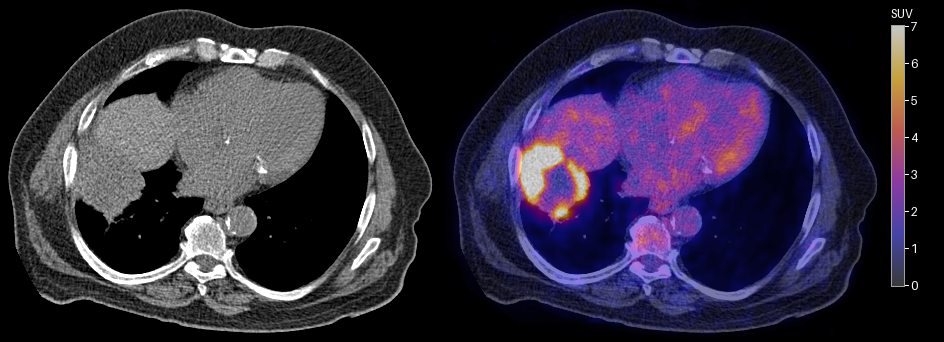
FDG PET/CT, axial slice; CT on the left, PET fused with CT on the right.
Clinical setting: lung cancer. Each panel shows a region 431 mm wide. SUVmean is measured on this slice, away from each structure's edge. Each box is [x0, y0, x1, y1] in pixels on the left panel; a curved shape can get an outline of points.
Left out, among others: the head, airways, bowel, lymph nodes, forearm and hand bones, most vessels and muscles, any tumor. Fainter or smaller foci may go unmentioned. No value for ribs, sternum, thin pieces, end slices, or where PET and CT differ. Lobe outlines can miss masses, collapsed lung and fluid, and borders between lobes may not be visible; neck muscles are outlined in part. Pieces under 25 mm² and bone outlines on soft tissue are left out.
Level of the lung bases and upper abdomen.
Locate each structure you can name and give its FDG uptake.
On this slice:
Liver: [95, 94, 174, 170]; mean SUV 2.8
Lower lobe of the left lung: [236, 156, 366, 290]; mean SUV 0.5
Lower lobe of the right lung: [76, 163, 201, 273]; mean SUV 0.9
Middle lobe of the right lung: [107, 62, 195, 102]; mean SUV 0.7
Upper lobe of the left lung: [312, 97, 365, 159]; mean SUV 0.5
Heart muscle: outline 281,85 303,85 314,90 323,103 323,127 311,150 288,173 272,181 261,181 259,174 280,165 309,133 313,121 309,99 295,93 275,96 245,124 231,129 227,129 227,125 258,94; mean SUV 2.8
Left atrium: [189, 147, 257, 196]; mean SUV 2.8
Right atrium: [170, 91, 215, 161]; mean SUV 2.2
Left ventricle: [227, 94, 312, 173]; mean SUV 2.8
Right ventricle: [198, 68, 283, 126]; mean SUV 2.3
Aorta: [226, 205, 257, 236]; mean SUV 2.2
Left paraspinal muscles: [210, 280, 249, 306]; mean SUV 1.0
Right paraspinal muscles: [152, 274, 194, 299]; mean SUV 1.0
Left scapula: outline 373,238 379,239 377,247 358,266 352,269 354,261 368,241
Sternum: [220, 47, 253, 63]
Vertebrae (parts of three levels): [186, 216, 226, 259] and [184, 265, 225, 281] and [215, 265, 223, 269] and [198, 284, 205, 293]; mean SUV 2.9
Right ribs: [122, 54, 154, 76] and [78, 102, 95, 130] and [64, 147, 75, 186] and outline 75,237 80,237 84,246 105,267 121,274 144,274 170,265 181,257 182,245 187,258 174,270 155,279 118,283 105,278 85,259
Left ribs: [321, 79, 326, 86] and [363, 125, 374, 161] and outline 370,194 374,194 371,215 362,235 355,243 359,235 359,216 and outline 229,252 232,268 242,278 264,290 291,293 311,287 295,298 264,295 231,275 225,264
Increased uptake in the chest, right of the midline, next to the lower lobe of the right lung and the liver covers [106, 160, 143, 219] (peak above the display maximum of SUV 7).
There is increased uptake at [73, 137, 119, 205] (peak above the display maximum of SUV 7).